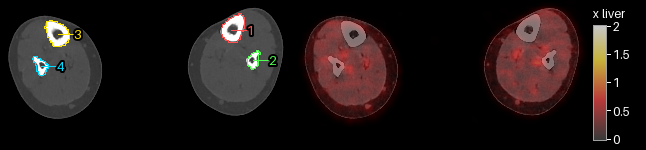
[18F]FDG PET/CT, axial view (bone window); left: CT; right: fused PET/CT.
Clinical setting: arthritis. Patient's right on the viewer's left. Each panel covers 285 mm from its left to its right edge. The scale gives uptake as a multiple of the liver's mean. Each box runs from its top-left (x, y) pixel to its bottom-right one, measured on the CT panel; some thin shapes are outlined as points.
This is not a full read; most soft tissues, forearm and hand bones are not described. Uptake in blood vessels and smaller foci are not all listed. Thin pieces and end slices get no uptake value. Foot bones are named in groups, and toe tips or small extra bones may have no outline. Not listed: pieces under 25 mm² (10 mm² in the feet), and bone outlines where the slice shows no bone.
Lower legs.
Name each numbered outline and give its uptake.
1: left tibia, mean uptake 0.1 times the liver's
2: left fibula
3: right tibia, mean uptake 0.1 times the liver's
4: right fibula